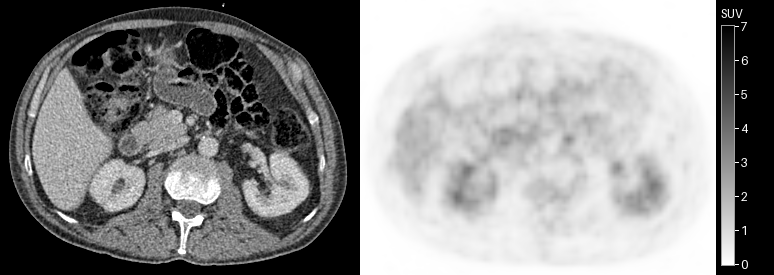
[18F]FDG PET/CT, transverse slice; CT on the left, PET in inverted gray scale on the right.
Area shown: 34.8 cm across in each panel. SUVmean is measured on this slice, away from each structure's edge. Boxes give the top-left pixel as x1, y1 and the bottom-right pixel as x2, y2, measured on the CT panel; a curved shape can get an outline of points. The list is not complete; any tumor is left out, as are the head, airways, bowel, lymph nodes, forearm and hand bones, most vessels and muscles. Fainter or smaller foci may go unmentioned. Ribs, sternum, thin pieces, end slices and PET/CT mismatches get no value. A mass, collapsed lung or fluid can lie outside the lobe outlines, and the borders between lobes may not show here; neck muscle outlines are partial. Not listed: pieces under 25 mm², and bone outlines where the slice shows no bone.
The slice passes through the abdomen.
The left kidney is at x1=243 y1=153 x2=308 y2=215, mean SUV 2.3. Right kidney x1=89 y1=159 x2=145 y2=211: mean SUV 2.4. Liver x1=32 y1=69 x2=111 y2=209: mean SUV 1.4. Pancreas, x1=135 y1=107 x2=185 y2=146, mean SUV 2.0. Stomach with its contents: x1=158 y1=52 x2=167 y2=60. Aorta x1=198 y1=136 x2=217 y2=155: mean SUV 2.0. IVC at x1=160 y1=138 x2=185 y2=151. Left paraspinal muscles x1=191 y1=226 x2=271 y2=257: mean SUV 0.4. The right paraspinal muscles are at x1=103 y1=219 x2=176 y2=254, mean SUV 0.4. Left psoas muscle, x1=220 y1=172 x2=240 y2=215, mean SUV 0.6. The right psoas muscle is at x1=141 y1=167 x2=162 y2=206, mean SUV 0.7. The vertebra is at x1=164 y1=172 x2=219 y2=203 and outline 175,212 186,219 195,216 202,218 199,225 188,229 183,252 178,251 181,243 181,227 180,223 172,218, mean SUV 1.5. The right ribs are at x1=24 y1=155 x2=31 y2=172 and x1=57 y1=212 x2=74 y2=222. The left ribs are at x1=320 y1=155 x2=324 y2=168 and x1=305 y1=209 x2=316 y2=220.